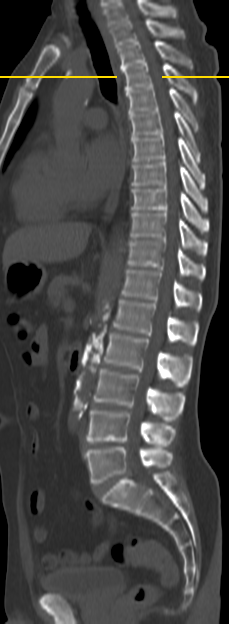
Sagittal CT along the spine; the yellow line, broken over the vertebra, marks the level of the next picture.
The slice is at T4.
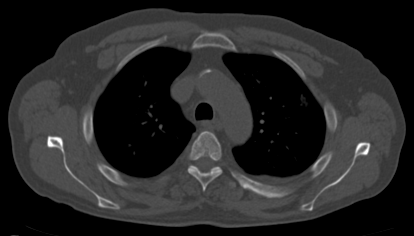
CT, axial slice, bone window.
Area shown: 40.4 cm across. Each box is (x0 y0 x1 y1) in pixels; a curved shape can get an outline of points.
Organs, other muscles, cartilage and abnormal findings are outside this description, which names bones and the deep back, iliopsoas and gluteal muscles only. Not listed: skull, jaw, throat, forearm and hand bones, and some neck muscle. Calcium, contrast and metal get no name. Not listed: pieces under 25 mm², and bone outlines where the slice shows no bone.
[{"structure": "T4 vertebra", "location": "(189 132 220 160) and (188 167 220 189)"}, {"structure": "left 2nd rib", "location": "(274 52 305 78)"}, {"structure": "left 3rd rib", "location": "(325 104 336 131)"}, {"structure": "left 4th rib", "location": "(311 153 330 177)"}, {"structure": "left 5th rib", "location": "outline 232,171 285,194 269,197 246,188 241,185"}, {"structure": "right 2nd rib", "location": "(117 39 159 71)"}, {"structure": "right 3rd rib", "location": "(83 112 93 143)"}, {"structure": "right 4th rib", "location": "(98 164 127 185)"}, {"structure": "sternum", "location": "(193 32 234 49)"}, {"structure": "left scapula", "location": "outline 360,142 369,143 367,154 358,156 348,172 337,183 323,190 315,199 311,209 302,209 304,204 310,202 324,187 344,173 351,164 355,148"}, {"structure": "right scapula", "location": "outline 49,136 62,139 65,162 71,172 91,190 118,207 104,207 98,204 95,195 66,169 61,151 47,145"}, {"structure": "left deep back muscles", "location": "(209 180 240 203)"}, {"structure": "right deep back muscles", "location": "(168 176 199 200)"}]